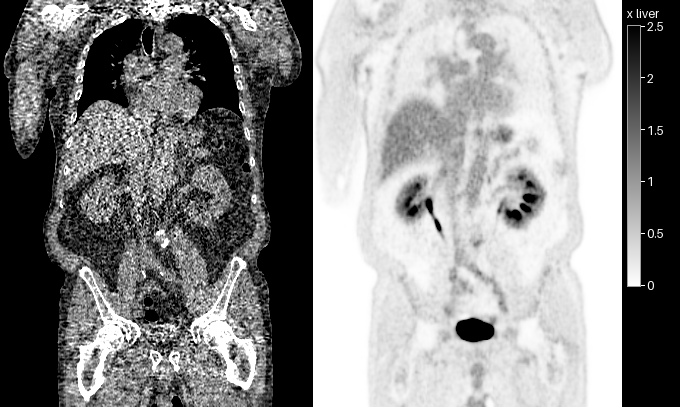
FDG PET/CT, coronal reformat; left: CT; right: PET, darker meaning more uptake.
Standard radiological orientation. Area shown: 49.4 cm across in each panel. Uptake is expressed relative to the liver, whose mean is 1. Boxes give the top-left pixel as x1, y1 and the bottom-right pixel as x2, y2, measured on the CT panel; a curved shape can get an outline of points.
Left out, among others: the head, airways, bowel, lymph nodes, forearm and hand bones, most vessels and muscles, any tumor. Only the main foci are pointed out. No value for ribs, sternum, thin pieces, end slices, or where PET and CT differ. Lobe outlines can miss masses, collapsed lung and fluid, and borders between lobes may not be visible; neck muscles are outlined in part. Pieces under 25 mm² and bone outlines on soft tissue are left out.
The plane lies in the middle of the trunk.
| Structure | Location | Uptake |
|---|---|---|
| left adrenal gland | x1=178 y1=158 x2=189 y2=176 | - |
| urinary bladder | x1=144 y1=324 x2=179 y2=340 | peak above 2.5 times the liver's mean, the top of the scale |
| left kidney | x1=187 y1=167 x2=230 y2=227 | mean uptake 2.0 times the liver's |
| right kidney | x1=82 y1=179 x2=114 y2=223 | mean uptake 1.7 times the liver's |
| liver | x1=65 y1=101 x2=151 y2=189 | here 1.0 times the whole liver's mean |
| left lower lobe | x1=197 y1=92 x2=239 y2=118 | mean uptake 0.2 times the liver's |
| right lower lobe | outline 101,92 112,95 115,98 125,98 126,107 112,101 96,100 89,104 77,118 77,102 79,98 97,95 | mean uptake 0.4 times the liver's |
| right middle lobe | x1=80 y1=75 x2=122 y2=97 | mean uptake 0.3 times the liver's |
| left upper lobe | x1=168 y1=16 x2=235 y2=99 | mean uptake 0.2 times the liver's |
| right upper lobe | x1=83 y1=20 x2=139 y2=78 | mean uptake 0.2 times the liver's |
| pancreas | x1=192 y1=149 x2=206 y2=160 | mean uptake 0.6 times the liver's |
| stomach | x1=175 y1=126 x2=202 y2=147 | mean uptake 1.1 times the liver's |
| myocardium | x1=179 y1=85 x2=200 y2=116 | mean uptake 0.6 times the liver's |
| left atrium | x1=141 y1=75 x2=182 y2=112 | mean uptake 0.8 times the liver's |
| right atrium | x1=131 y1=95 x2=154 y2=118 | mean uptake 0.9 times the liver's |
| left ventricle | x1=179 y1=94 x2=189 y2=109 | - |
| aorta | x1=151 y1=145 x2=174 y2=208 and x1=159 y1=38 x2=181 y2=55 | mean uptake 0.9 times the liver's |
| left iliac artery | outline 163,268 175,275 175,277 181,281 189,298 186,298 182,287 178,283 173,280 167,280 160,273 | - |
| right iliac artery | x1=137 y1=271 x2=145 y2=282 and x1=133 y1=302 x2=137 y2=306 | - |
| left common iliac vein | x1=148 y1=258 x2=162 y2=271 | - |
| left external iliac vein | x1=186 y1=299 x2=194 y2=311 | - |
| right common iliac vein | x1=140 y1=255 x2=148 y2=268 | - |
| right iliac vein | x1=133 y1=306 x2=140 y2=317 | - |
| inferior vena cava | x1=131 y1=157 x2=148 y2=223 and x1=138 y1=227 x2=148 y2=254 and x1=135 y1=119 x2=151 y2=132 | mean uptake 0.8 times the liver's |
| portal and splenic vein | x1=186 y1=154 x2=190 y2=157 | - |
| pulmonary artery | x1=165 y1=56 x2=185 y2=68 and x1=138 y1=63 x2=154 y2=75 | mean uptake 0.9 times the liver's |
| left gluteus medius | x1=238 y1=271 x2=259 y2=330 | mean uptake 0.3 times the liver's |
| right gluteus medius | x1=65 y1=284 x2=84 y2=340 | mean uptake 0.3 times the liver's |
| left gluteus minimus | x1=229 y1=285 x2=243 y2=333 | mean uptake 0.3 times the liver's |
| right gluteus minimus | x1=82 y1=283 x2=95 y2=327 | mean uptake 0.3 times the liver's |
| left iliopsoas | x1=174 y1=227 x2=229 y2=312 | mean uptake 0.3 times the liver's |
| right iliopsoas | x1=94 y1=240 x2=136 y2=317 | mean uptake 0.3 times the liver's |
| left ilium and acetabulum | outline 235,256 245,262 246,265 241,269 232,284 225,307 225,320 223,323 222,321 213,321 207,326 206,330 200,331 200,340 196,343 190,337 191,324 215,304 217,297 227,282 231,261 | mean uptake 0.4 times the liver's |
| left pubic bone | x1=169 y1=351 x2=178 y2=371 | mean uptake 0.4 times the liver's |
| right ilium and acetabulum | outline 83,266 90,269 95,284 112,311 121,318 125,318 127,321 134,322 137,325 140,335 137,340 129,343 126,335 116,327 104,325 91,288 80,276 79,272 | mean uptake 0.4 times the liver's |
| right pubic bone | x1=150 y1=351 x2=161 y2=368 | mean uptake 0.5 times the liver's |
| left femur | x1=203 y1=322 x2=255 y2=390 | mean uptake 0.2 times the liver's |
| right femur | x1=77 y1=325 x2=123 y2=400 | mean uptake 0.2 times the liver's |
| right humerus | x1=41 y1=1 x2=62 y2=25 | mean uptake 0.4 times the liver's |
| left scapula | x1=229 y1=3 x2=255 y2=31 | mean uptake 0.4 times the liver's |
| right scapula | x1=58 y1=0 x2=87 y2=30 | mean uptake 0.5 times the liver's |
| vertebrae (parts of two levels) | x1=142 y1=0 x2=167 y2=5 and x1=149 y1=4 x2=166 y2=19 | mean uptake 0.7 times the liver's |
| right ribs | x1=143 y1=9 x2=145 y2=12 and x1=114 y1=16 x2=125 y2=22 and x1=94 y1=29 x2=101 y2=36 and x1=83 y1=45 x2=88 y2=52 and x1=79 y1=60 x2=83 y2=66 and x1=76 y1=76 x2=81 y2=82 and x1=75 y1=89 x2=80 y2=100 and x1=71 y1=113 x2=76 y2=121 and x1=67 y1=138 x2=70 y2=147 and x1=63 y1=167 x2=67 y2=173 and x1=60 y1=199 x2=62 y2=207 | - |
| left ribs | x1=171 y1=4 x2=194 y2=12 and x1=210 y1=16 x2=218 y2=24 and x1=225 y1=34 x2=229 y2=41 and x1=230 y1=48 x2=235 y2=56 and x1=233 y1=66 x2=239 y2=72 and x1=236 y1=81 x2=241 y2=90 and x1=239 y1=101 x2=243 y2=112 and x1=244 y1=127 x2=248 y2=140 and x1=250 y1=157 x2=253 y2=166 and x1=252 y1=195 x2=255 y2=202 | - |
On PET there is increased uptake at x1=193 y1=209 x2=207 y2=220, x1=207 y1=203 x2=217 y2=211 and x1=210 y1=193 x2=224 y2=202, in or next to the left kidney (brightest of these: peak above 2.5 times the liver's mean, the top of the scale). On PET there is increased uptake at x1=91 y1=196 x2=98 y2=207, x1=94 y1=205 x2=106 y2=216 and x1=112 y1=199 x2=118 y2=213, in or next to the right kidney (brightest of these: peak above 2.5 times the liver's mean, the top of the scale).
Further areas of uptake in the abdomen or pelvis: x1=121 y1=220 x2=127 y2=230; peak above 2.5 times the liver's mean, the top of the scale.